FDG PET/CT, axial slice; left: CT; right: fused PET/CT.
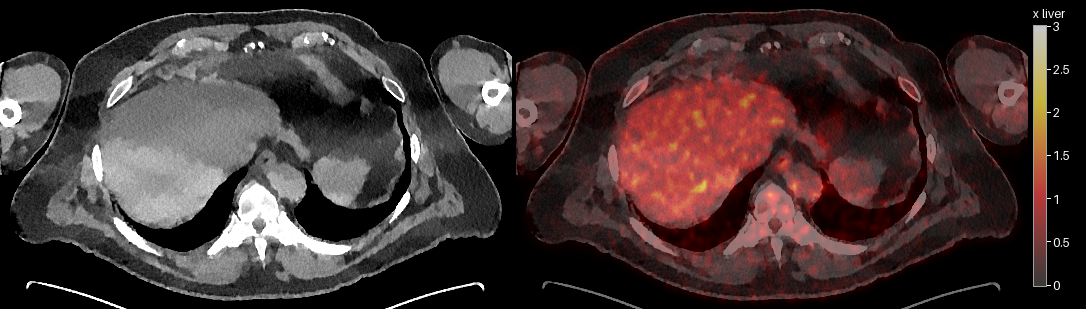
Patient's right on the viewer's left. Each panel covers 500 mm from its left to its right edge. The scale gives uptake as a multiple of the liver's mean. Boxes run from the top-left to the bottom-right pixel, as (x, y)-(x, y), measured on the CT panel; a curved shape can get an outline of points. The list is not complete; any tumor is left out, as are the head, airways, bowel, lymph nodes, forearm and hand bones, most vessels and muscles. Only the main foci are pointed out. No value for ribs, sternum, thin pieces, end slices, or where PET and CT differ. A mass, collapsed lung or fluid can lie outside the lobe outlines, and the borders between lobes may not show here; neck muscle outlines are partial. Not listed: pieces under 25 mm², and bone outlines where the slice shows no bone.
Lower chest and upper abdomen.
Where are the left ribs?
At (383, 78)-(404, 101) and (411, 135)-(419, 161) and (389, 193)-(410, 221) and outline (281, 212) (308, 238) (326, 244) (353, 246) (340, 254) (312, 251) (278, 221).
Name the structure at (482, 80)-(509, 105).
Left humerus, mean uptake 0.3 times the liver's.
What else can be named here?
Spleen: (313, 158)-(372, 208)
Liver: (103, 74)-(283, 229); mean uptake on this slice 1.0 times the whole liver's mean
Left lower lobe: outline (398, 109) (410, 140) (410, 182) (400, 202) (374, 228) (357, 237) (328, 240) (307, 231) (295, 214) (295, 207) (305, 192) (305, 175) (311, 178) (312, 185) (325, 201) (353, 213) (384, 206) (401, 188) (410, 158); mean uptake 0.2 times the liver's
Right lower lobe: outline (239, 169) (244, 169) (244, 174) (235, 184) (228, 215) (220, 231) (208, 242) (188, 251) (176, 251) (150, 242) (130, 223) (156, 232) (171, 232) (192, 223) (209, 205) (219, 186); mean uptake 0.2 times the liver's
Inferior vena cava: (224, 147)-(251, 165); mean uptake 0.8 times the liver's
Right humerus: (0, 98)-(20, 126); mean uptake 0.3 times the liver's
Aorta: (267, 164)-(304, 197); mean uptake 0.7 times the liver's
Right ribs: (107, 78)-(131, 106) and (92, 145)-(102, 181) and outline (234, 215) (239, 219) (239, 224) (229, 236) (226, 244) (216, 252) (206, 254) (206, 251) (224, 233) and outline (115, 218) (136, 233) (147, 247) (160, 255) (146, 251) (129, 240) (118, 229) (114, 221)
Vertebrae (parts of two levels): (228, 184)-(294, 246) and (255, 239)-(265, 258); mean uptake 0.7 times the liver's
Right deep back muscles: (195, 242)-(256, 278); mean uptake 0.3 times the liver's
Left deep back muscles: (268, 242)-(323, 274); mean uptake 0.3 times the liver's
Left upper lobe: (379, 86)-(392, 97)